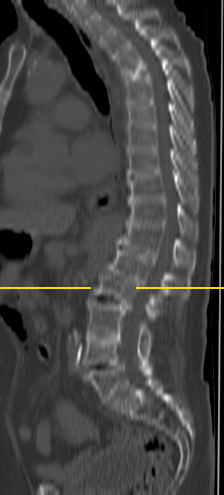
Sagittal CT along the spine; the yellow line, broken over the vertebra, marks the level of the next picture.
The line runs through the body of L2.
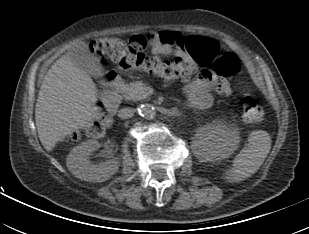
CT, axial slice, soft-tissue window.
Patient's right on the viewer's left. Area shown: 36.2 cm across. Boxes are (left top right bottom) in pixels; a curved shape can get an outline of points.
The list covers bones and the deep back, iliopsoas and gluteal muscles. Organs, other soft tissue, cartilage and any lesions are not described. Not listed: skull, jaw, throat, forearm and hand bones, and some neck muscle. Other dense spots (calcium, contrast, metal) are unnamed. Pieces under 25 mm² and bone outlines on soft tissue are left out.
Labeled structures:
- Part of L1: (149 180 170 205)
- L2 vertebra: (132 127 186 186) and (167 168 174 183)
- Right 10th rib: (30 122 33 128)
- Left deep back muscles: (165 186 217 209)
- Right deep back muscles: (103 186 153 207)
- Left psoas: (185 160 189 172)
- Right psoas: (122 149 133 174)